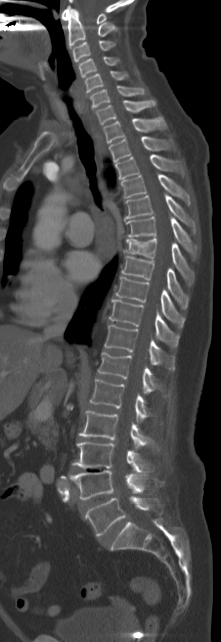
CT, curved sagittal reformat along the spine, bone window.
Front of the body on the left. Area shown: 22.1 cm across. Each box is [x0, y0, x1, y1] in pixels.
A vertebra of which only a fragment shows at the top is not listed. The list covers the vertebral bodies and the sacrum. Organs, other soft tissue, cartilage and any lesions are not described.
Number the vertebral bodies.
C1 at [62, 7, 68, 19] (front arch). C2: [67, 7, 85, 46] (with the dens). The C3 vertebra is at [72, 44, 89, 57]. The C4 vertebra is at [79, 60, 94, 73]. C5: [86, 76, 101, 88]. The C6 vertebra is at [92, 91, 108, 105]. C7: [98, 107, 113, 121]. The T1 vertebra is at [104, 124, 121, 139]. The T2 vertebra is at [111, 140, 129, 158]. T3: [117, 160, 137, 177]. T4: [122, 178, 146, 197]. T5: [128, 198, 152, 216]. T6: [131, 219, 154, 236]. T7: [129, 240, 155, 257]. T8 at [125, 258, 153, 278]. The T9 vertebra is at [118, 278, 147, 301]. T10 at [111, 300, 142, 324]. T11 at [106, 326, 136, 349]. T12: [100, 355, 130, 377]. L1 at [94, 381, 121, 406]. L2 at [84, 411, 116, 437]. L3: [79, 442, 112, 467]. The L4 vertebra is at [75, 471, 111, 498]. L5 at [87, 500, 122, 534]. Sacrum and coccyx at [109, 517, 191, 614].